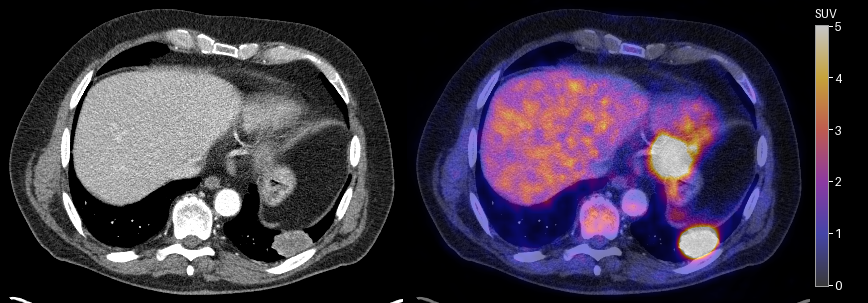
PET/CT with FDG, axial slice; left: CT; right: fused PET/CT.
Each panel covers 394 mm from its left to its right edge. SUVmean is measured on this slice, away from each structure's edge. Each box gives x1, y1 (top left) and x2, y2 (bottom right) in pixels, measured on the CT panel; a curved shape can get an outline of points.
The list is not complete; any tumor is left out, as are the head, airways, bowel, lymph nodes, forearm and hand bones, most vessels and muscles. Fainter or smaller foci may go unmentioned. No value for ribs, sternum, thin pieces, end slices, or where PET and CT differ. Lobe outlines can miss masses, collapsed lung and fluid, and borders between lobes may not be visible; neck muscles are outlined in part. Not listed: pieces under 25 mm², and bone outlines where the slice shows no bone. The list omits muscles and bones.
Lower chest and upper abdomen.
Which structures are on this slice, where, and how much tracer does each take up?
[{"structure": "liver", "location": "x1=73 y1=67 x2=243 y2=205", "uptake": "SUVmean about 2.5"}, {"structure": "left lower lobe", "location": "x1=224 y1=186 x2=282 y2=261 and x1=306 y1=212 x2=333 y2=240"}, {"structure": "right lower lobe", "location": "outline 70,160 72,171 84,191 110,207 131,206 173,181 200,180 172,198 165,223 157,233 131,248 110,248 90,234 73,203 and x1=75 y1=101 x2=80 y2=122", "uptake": "SUVmean about 0.7, well below the liver"}, {"structure": "right middle lobe", "location": "x1=99 y1=43 x2=168 y2=72"}, {"structure": "left upper lobe", "location": "x1=321 y1=75 x2=346 y2=112"}, {"structure": "stomach", "location": "x1=259 y1=164 x2=295 y2=206", "uptake": "SUVmean about 2.0; in or next to it: peak over SUV 5, where the scale ends"}, {"structure": "myocardium", "location": "x1=261 y1=144 x2=271 y2=154", "uptake": "peak over SUV 5, where the scale ends"}, {"structure": "right ventricle", "location": "x1=236 y1=100 x2=289 y2=131"}, {"structure": "aorta", "location": "x1=215 y1=189 x2=240 y2=216", "uptake": "SUVmean about 1.6, below the liver"}, {"structure": "inferior vena cava", "location": "x1=167 y1=157 x2=201 y2=179", "uptake": "SUVmean about 1.9, below the liver"}]
Focal uptake in the chest, left of the midline, next to the left lower lobe and a left rib, at x1=272 y1=226 x2=311 y2=258: peak over SUV 5, where the scale ends.